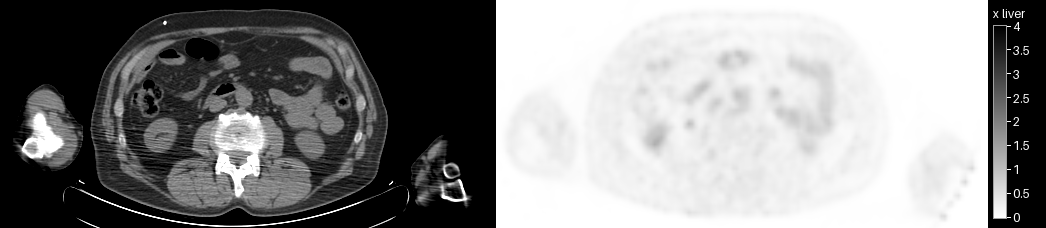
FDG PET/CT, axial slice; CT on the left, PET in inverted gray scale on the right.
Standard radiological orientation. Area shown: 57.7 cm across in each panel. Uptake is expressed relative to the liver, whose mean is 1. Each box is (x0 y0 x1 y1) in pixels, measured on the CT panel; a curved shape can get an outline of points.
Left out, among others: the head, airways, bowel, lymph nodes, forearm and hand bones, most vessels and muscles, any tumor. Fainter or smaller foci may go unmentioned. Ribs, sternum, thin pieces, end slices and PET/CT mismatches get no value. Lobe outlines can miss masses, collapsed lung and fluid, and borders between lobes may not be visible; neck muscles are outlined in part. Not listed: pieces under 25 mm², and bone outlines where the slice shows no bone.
The slice passes through the abdomen.
Left kidney: (294 131 325 158). Right kidney, (143 117 177 152), mean uptake 0.8 times the liver's. The aorta is at (235 89 252 106), mean uptake 0.8 times the liver's. Inferior vena cava at (210 99 225 111). Left deep back muscles, (246 166 307 205), mean uptake 0.3 times the liver's. The right deep back muscles are at (170 169 230 205), mean uptake 0.3 times the liver's. Left psoas, (264 119 282 156), mean uptake 0.3 times the liver's. Right psoas, (193 123 210 155), mean uptake 0.3 times the liver's. Right humerus: (31 116 62 153). The vertebrae (parts of two levels) are at (221 116 261 175) and (215 154 228 173) and (222 162 251 194). The right rib is at (119 135 124 145). The left rib is at (355 135 360 141).